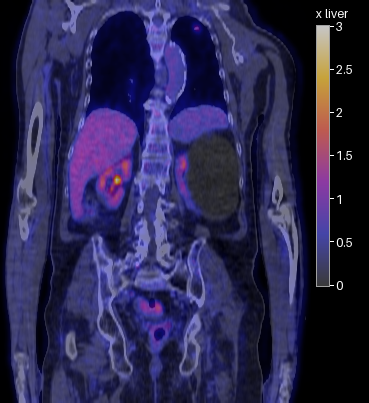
FDG PET/CT, coronal reformat; PET fused with CT.
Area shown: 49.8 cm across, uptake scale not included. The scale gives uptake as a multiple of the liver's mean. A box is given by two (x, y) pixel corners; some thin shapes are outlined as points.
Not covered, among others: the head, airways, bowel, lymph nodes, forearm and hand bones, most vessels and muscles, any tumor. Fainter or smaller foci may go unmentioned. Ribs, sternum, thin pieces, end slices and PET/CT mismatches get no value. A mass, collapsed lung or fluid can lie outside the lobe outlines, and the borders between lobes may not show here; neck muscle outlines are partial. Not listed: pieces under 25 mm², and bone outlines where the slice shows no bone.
The plane lies in the back part of the trunk.
| Structure | Location | Uptake |
|---|---|---|
| left kidney | (175, 156)-(191, 183) | mean uptake 1.1 times the liver's |
| right kidney | (95, 159)-(131, 208) | mean uptake 1.1 times the liver's |
| liver | (69, 109)-(137, 208) | here 1.0 times the whole liver's mean |
| left lower lobe | (171, 16)-(227, 118) | mean uptake 0.3 times the liver's |
| right lower lobe | (87, 37)-(153, 140) | mean uptake 0.3 times the liver's |
| right middle lobe | (91, 87)-(96, 93) | - |
| right upper lobe | (91, 12)-(145, 86) | mean uptake 0.2 times the liver's |
| spleen | (169, 106)-(227, 143) | mean uptake 0.7 times the liver's |
| aorta | (165, 44)-(186, 102) | mean uptake 0.7 times the liver's |
| left deep back muscles | (162, 0)-(178, 11) | mean uptake 0.5 times the liver's |
| right deep back muscles | (135, 0)-(153, 8) | - |
| left gluteus maximus | (222, 303)-(240, 343) and (216, 372)-(232, 402) | mean uptake 0.2 times the liver's |
| left gluteus medius | (201, 250)-(228, 311) | mean uptake 0.3 times the liver's |
| right gluteus medius | (65, 244)-(92, 318) | mean uptake 0.3 times the liver's |
| right gluteus minimus | (92, 294)-(96, 305) | - |
| left psoas | (172, 184)-(179, 202) | - |
| right psoas | (121, 187)-(134, 230) | mean uptake 0.3 times the liver's |
| left ilium | (187, 237)-(205, 305) | mean uptake 0.4 times the liver's |
| left hip bone | (179, 312)-(200, 374) | mean uptake 0.3 times the liver's |
| right hip bone | outline (95, 234) (101, 237) (102, 252) (111, 259) (110, 286) (115, 296) (112, 297) (110, 308) (123, 334) (125, 355) (131, 366) (129, 377) (121, 377) (120, 374) (113, 371) (110, 353) (108, 352) (110, 349) (109, 341) (105, 340) (104, 336) (101, 336) (97, 327) (97, 316) (99, 315) (98, 275) (93, 261) (93, 244) (91, 240) (91, 237) (94, 237) | mean uptake 0.3 times the liver's |
| sacrum | (134, 256)-(189, 296) and (111, 259)-(132, 293) | mean uptake 0.4 times the liver's |
| right femur | (65, 334)-(76, 361) | - |
| left humerus | (269, 175)-(284, 221) | mean uptake 0.2 times the liver's |
| right humerus | (18, 100)-(42, 208) | mean uptake 0.2 times the liver's |
| left scapula | outline (197, 0) (199, 3) (212, 3) (213, 6) (214, 3) (224, 3) (227, 6) (227, 8) (222, 8) (218, 15) (227, 30) (234, 34) (234, 49) (236, 53) (240, 53) (242, 61) (234, 61) (232, 37) (229, 36) (215, 12) (211, 8) (201, 8) | - |
| right scapula | outline (68, 0) (70, 3) (90, 3) (91, 0) (100, 0) (100, 2) (93, 2) (92, 5) (82, 6) (75, 22) (74, 33) (71, 30) (64, 30) (63, 27) (63, 22) (69, 22) (71, 18) | mean uptake 0.4 times the liver's |
| vertebrae (parts of 15 levels) | (155, 0)-(159, 8) and (136, 6)-(169, 15) and (148, 16)-(167, 40) and (149, 41)-(164, 55) and (154, 53)-(161, 61) and (158, 103)-(161, 105) and (149, 106)-(165, 121) and (147, 122)-(167, 136) and (143, 137)-(170, 158) and (140, 159)-(170, 180) and (137, 178)-(164, 196) and (156, 197)-(172, 215) and (138, 200)-(142, 211) and (154, 212)-(178, 236) and (135, 219)-(147, 236) and (133, 231)-(148, 252) and (156, 231)-(172, 255) and (127, 247)-(142, 265) and (159, 247)-(179, 265) and (139, 266)-(157, 274) | mean uptake 0.6 times the liver's |
| right ribs | outline (120, 6) (132, 6) (135, 11) (115, 11) (114, 15) (108, 15) (107, 18) (102, 18) (102, 16) (105, 16) (106, 12) (109, 12) (110, 9) (119, 9) and (145, 19)-(148, 30) and (90, 28)-(96, 40) and (87, 47)-(90, 52) and (86, 59)-(90, 68) and (86, 75)-(90, 86) and (84, 94)-(89, 105) and (78, 119)-(82, 130) and (68, 147)-(72, 158) and (64, 187)-(67, 196) | - |
| left ribs | (200, 16)-(210, 27) and (168, 19)-(174, 27) and (211, 34)-(217, 43) and (216, 53)-(221, 61) and (220, 69)-(224, 80) and (224, 91)-(228, 102) and (228, 112)-(232, 124) and (237, 144)-(240, 155) and (239, 178)-(242, 186) | - |
Increased uptake in or close to the right kidney lies at (114, 175)-(120, 183); peak above 3 times the liver's mean, the top of the scale.